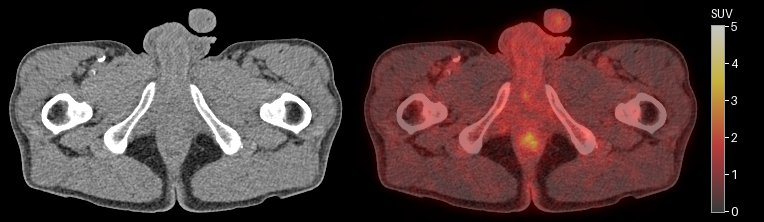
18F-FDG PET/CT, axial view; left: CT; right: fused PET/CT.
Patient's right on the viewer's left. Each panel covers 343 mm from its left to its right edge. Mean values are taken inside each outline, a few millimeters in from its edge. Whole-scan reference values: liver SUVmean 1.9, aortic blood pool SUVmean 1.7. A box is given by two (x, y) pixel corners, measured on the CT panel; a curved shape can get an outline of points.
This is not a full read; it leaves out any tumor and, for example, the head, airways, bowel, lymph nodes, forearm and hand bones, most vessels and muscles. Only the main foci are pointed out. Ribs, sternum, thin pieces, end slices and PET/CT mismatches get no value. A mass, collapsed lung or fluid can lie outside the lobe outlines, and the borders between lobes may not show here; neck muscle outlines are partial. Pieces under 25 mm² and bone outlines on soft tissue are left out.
The slice passes through the pelvis.
| Structure | Location | Uptake |
|---|---|---|
| left gluteus maximus | (195, 144)-(314, 200) | SUVmean about 0.7 |
| right gluteus maximus | (34, 144)-(157, 198) | SUVmean about 0.7 |
| left inferior pubic (ischiopubic) ramus and ischium | outline (190, 84) (200, 90) (207, 108) (215, 117) (240, 136) (237, 151) (227, 154) (219, 145) (215, 133) (196, 108) | SUVmean about 1.4 |
| right inferior pubic (ischiopubic) ramus and ischium | outline (150, 83) (154, 83) (154, 94) (148, 108) (129, 130) (123, 151) (113, 152) (104, 142) (104, 135) (110, 127) (132, 114) | SUVmean about 1.2 |
| left femur | (260, 93)-(311, 132) | SUVmean about 0.8 |
| right femur | (41, 93)-(91, 133) | SUVmean about 1.0 |